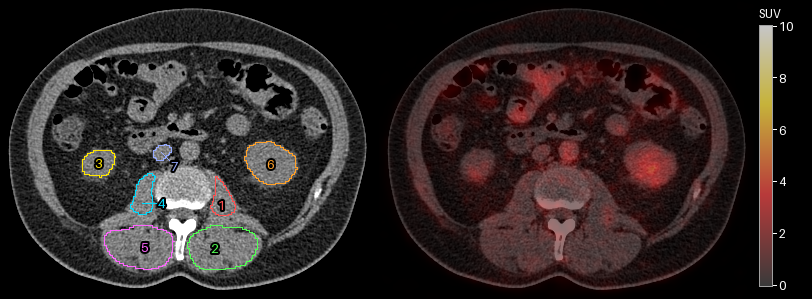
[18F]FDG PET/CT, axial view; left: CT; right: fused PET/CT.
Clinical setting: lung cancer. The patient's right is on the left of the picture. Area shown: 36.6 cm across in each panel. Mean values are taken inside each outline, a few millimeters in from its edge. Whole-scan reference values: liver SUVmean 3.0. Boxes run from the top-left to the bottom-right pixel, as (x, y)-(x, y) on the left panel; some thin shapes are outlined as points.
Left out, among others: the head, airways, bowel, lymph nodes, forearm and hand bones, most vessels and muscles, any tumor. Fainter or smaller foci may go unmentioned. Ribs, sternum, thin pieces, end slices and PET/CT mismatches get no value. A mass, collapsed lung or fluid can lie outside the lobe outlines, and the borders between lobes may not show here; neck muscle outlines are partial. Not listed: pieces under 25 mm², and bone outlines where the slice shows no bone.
Abdomen.
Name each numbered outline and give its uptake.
1: left psoas, SUVmean 0.8
2: left deep back muscles, SUVmean 0.6
3: right kidney
4: right psoas, SUVmean 0.9
5: right deep back muscles, SUVmean 0.8
6: left kidney, SUVmean 2.5, below the liver
7: inferior vena cava, SUVmean 1.2, well below the liver
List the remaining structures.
Aorta: (179, 141)-(198, 160); SUVmean 2.3, below the liver
Vertebra: (161, 201)-(202, 208) and (169, 219)-(195, 258); SUVmean 1.0